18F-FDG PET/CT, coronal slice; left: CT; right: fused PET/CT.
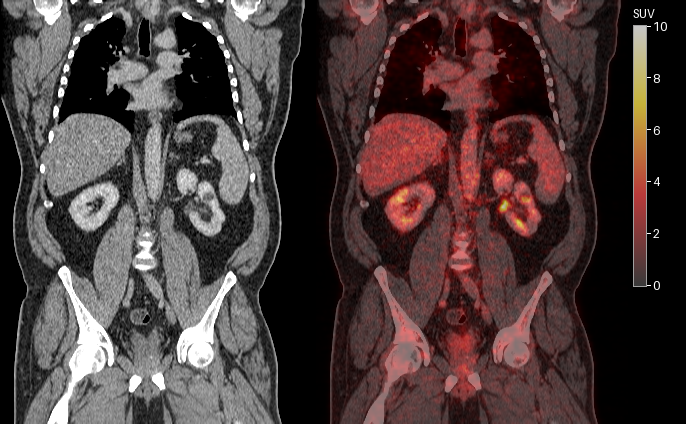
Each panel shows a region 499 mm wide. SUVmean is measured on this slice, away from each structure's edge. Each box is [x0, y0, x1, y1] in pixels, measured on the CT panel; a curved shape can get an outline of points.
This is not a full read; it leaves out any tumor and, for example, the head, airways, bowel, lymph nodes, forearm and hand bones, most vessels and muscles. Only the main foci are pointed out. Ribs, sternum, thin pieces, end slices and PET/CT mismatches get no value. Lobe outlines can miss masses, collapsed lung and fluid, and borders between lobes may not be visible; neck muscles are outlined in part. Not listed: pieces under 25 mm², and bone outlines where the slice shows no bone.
The plane lies in the back part of the trunk.
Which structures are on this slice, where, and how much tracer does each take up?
Outlined structures:
Left adrenal gland: [169, 152, 177, 158]
Right adrenal gland: [117, 154, 125, 166]
Left kidney: [176, 169, 224, 234]; SUVmean 3.1
Right kidney: [68, 182, 118, 230]; SUVmean 3.4
Liver: [46, 114, 129, 196]; SUVmean 2.7
Left lower lobe: [173, 86, 235, 123]; SUVmean 0.5
Right lower lobe: [59, 84, 133, 130]; SUVmean 0.4
Right middle lobe: [77, 79, 106, 89]
Left upper lobe: [175, 17, 231, 104]; SUVmean 0.8
Right upper lobe: [68, 17, 125, 83]; SUVmean 0.8
Spleen: outline 195,116 215,116 222,120 231,131 231,134 234,135 248,167 246,187 243,189 243,194 238,202 225,202 219,196 218,182 222,172 221,161 213,157 211,153 211,148 216,140 216,128 218,126 211,121 192,121 180,130 176,130 176,126 180,122; SUVmean 2.2
Stomach: [174, 133, 189, 142]
Left atrium: [133, 77, 164, 108]; SUVmean 1.9
Aorta: [144, 122, 161, 198] and [155, 32, 175, 48]; SUVmean 2.6 outside the focus
Left iliac vein: outline 147,274 151,274 158,281 165,299 170,304 174,315 172,324 167,318 162,300 153,294 147,286; SUVmean 1.7
Right iliac vein: [124, 280, 132, 301]
Portal and splenic vein: [200, 158, 209, 162]
Pulmonary artery: [108, 62, 146, 83] and [157, 53, 175, 67]; SUVmean 2.0
Left gluteus medius: [230, 285, 253, 340]; SUVmean 0.6
Right gluteus medius: [34, 280, 64, 357]; SUVmean 0.6
Left gluteus minimus: [216, 296, 234, 346]; SUVmean 0.8
Right gluteus minimus: [61, 295, 76, 350]; SUVmean 0.8
Left iliopsoas: [161, 208, 224, 325] and [214, 353, 225, 385]; SUVmean 0.9
Right iliopsoas: [72, 204, 132, 324]; SUVmean 0.9
Left ilium and acetabulum: outline 229,270 234,274 235,280 220,300 217,314 213,319 212,340 197,340 189,350 185,349 184,361 178,361 176,355 177,343 183,330 199,322 204,311 218,295; SUVmean 1.8
Left pubic bone: [153, 371, 165, 389]; SUVmean 1.6
Right ilium and acetabulum: outline 61,266 67,266 71,284 76,294 81,298 81,301 93,315 96,322 102,326 107,339 111,343 112,355 114,356 111,365 108,365 108,356 104,355 95,346 79,346 80,343 77,340 80,335 80,325 77,322 77,313 71,296 58,273; SUVmean 1.9
Right pubic bone: [129, 375, 140, 391]; SUVmean 1.8
Left clavicle: [197, 0, 203, 1]
Right clavicle: [93, 0, 100, 1]
Left femur: [188, 341, 212, 367] and [236, 422, 240, 423]; SUVmean 1.2
Right femur: outline 79,343 95,343 98,345 103,351 103,365 100,370 88,372 82,376 72,386 67,400 66,423 48,423 55,405 68,389 69,381 71,380 69,360; SUVmean 1.3
Left humerus: [231, 0, 259, 16]; SUVmean 0.9
Right humerus: [34, 0, 61, 16]; SUVmean 1.1
Left scapula: [235, 13, 246, 22] and [218, 0, 223, 1]
Right scapula: [44, 11, 59, 23] and [70, 0, 76, 3]; SUVmean 1.6
Vertebrae (parts of three levels): [143, 231, 149, 235] and [136, 242, 152, 258] and [135, 265, 153, 269]
Right ribs: [101, 13, 111, 20] and [84, 24, 92, 31] and [73, 38, 79, 44] and [68, 51, 73, 57] and [63, 64, 68, 72] and [61, 77, 67, 83] and [58, 88, 62, 97] and [53, 105, 57, 117] and [49, 131, 52, 142] and [40, 165, 44, 172] and [44, 201, 51, 205]
Left ribs: [183, 13, 190, 20] and [202, 23, 210, 27] and [216, 36, 222, 42] and [224, 51, 228, 57] and [228, 66, 231, 72] and [230, 79, 235, 85] and [232, 92, 237, 102] and [237, 111, 241, 123] and [243, 139, 248, 149] and [250, 173, 254, 181]
Increased uptake in or close to the left kidney lies at [182, 199, 194, 211], [197, 218, 209, 230] and [204, 197, 214, 202]; highest among them: peak SUV 9.2 in this picture. Increased uptake in or close to the right kidney lies at [74, 189, 91, 205], [84, 214, 96, 226] and [101, 204, 103, 209]; brightest of these: peak SUV 6.4 in this picture.
There is a focus of increased uptake in the aorta (peak SUV 4.5 in this picture), at [155, 182, 159, 183].
Further areas of uptake in the abdomen or pelvis: [159, 173, 161, 177]; peak SUV 5.2 in this picture.